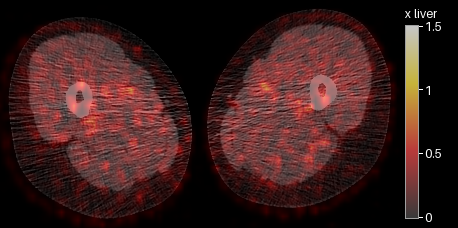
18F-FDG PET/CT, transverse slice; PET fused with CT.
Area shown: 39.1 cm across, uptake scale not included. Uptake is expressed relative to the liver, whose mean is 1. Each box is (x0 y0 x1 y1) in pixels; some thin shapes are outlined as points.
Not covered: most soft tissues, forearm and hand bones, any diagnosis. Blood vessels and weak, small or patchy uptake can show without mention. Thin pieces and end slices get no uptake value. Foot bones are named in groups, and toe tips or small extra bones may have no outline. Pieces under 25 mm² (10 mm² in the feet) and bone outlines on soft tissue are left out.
Thighs.
| Structure | Location | Uptake |
|---|---|---|
| left femur | (309 74 336 110) | mean uptake 0.3 times the liver's |
| right femur | (65 81 92 117) | mean uptake 0.3 times the liver's |